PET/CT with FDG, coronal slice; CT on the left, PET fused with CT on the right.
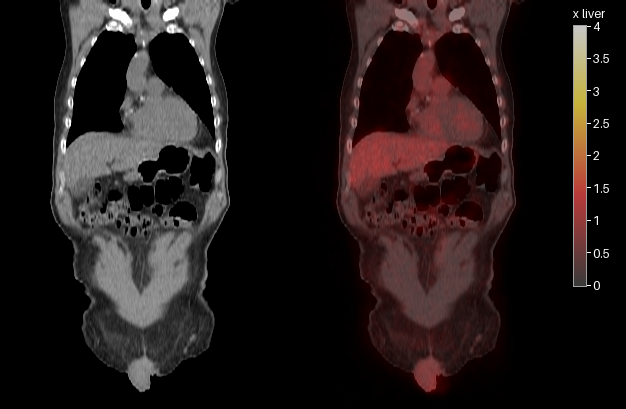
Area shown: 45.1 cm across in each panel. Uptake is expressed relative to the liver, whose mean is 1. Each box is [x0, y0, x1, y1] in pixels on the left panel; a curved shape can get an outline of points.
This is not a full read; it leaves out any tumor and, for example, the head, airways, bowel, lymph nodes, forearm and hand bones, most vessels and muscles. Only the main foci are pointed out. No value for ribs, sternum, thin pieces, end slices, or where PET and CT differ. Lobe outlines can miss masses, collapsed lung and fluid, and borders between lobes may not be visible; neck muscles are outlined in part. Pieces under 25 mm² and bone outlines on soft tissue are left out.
The plane lies in the front part of the trunk.
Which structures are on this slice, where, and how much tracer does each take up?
Structures:
Gallbladder: [71, 178, 93, 196]; mean uptake 0.7 times the liver's
Liver: [64, 131, 164, 186]; here 0.9 times the whole liver's mean
Right lower lobe: [67, 137, 72, 143]
Right middle lobe: [69, 87, 123, 136]; mean uptake 0.2 times the liver's
Left upper lobe: [149, 34, 213, 133]; mean uptake 0.2 times the liver's
Right upper lobe: [76, 31, 135, 93]; mean uptake 0.2 times the liver's
Stomach: [124, 144, 192, 180]; mean uptake 0.3 times the liver's
Left thyroid lobe: [144, 9, 154, 21]
Right thyroid lobe: [138, 6, 142, 11]
Myocardium: outline 163,97 179,97 188,106 191,106 192,111 195,112 197,122 197,130 192,139 169,139 160,130 155,118 155,106; mean uptake 0.5 times the liver's
Right atrium: [119, 94, 131, 118]; mean uptake 0.6 times the liver's
Left ventricle: [164, 103, 192, 136]; mean uptake 0.7 times the liver's
Right ventricle: [130, 91, 170, 143]; mean uptake 0.7 times the liver's
Aorta: [127, 53, 147, 90]; mean uptake 0.7 times the liver's
Pulmonary artery: [147, 78, 162, 90]; mean uptake 0.8 times the liver's
Left clavicle: [164, 9, 177, 21]
Right clavicle: [110, 9, 130, 27]; mean uptake 0.4 times the liver's
Right ribs: [106, 22, 114, 30] and [92, 37, 96, 46] and [81, 59, 84, 65] and [72, 78, 75, 86] and [68, 100, 72, 108] and [66, 119, 70, 127] and [61, 140, 65, 152]
Left ribs: [171, 25, 180, 33] and [190, 41, 193, 46] and [199, 59, 203, 65] and [207, 78, 211, 83] and [211, 97, 214, 105] and [215, 119, 219, 127] and [216, 140, 219, 152]